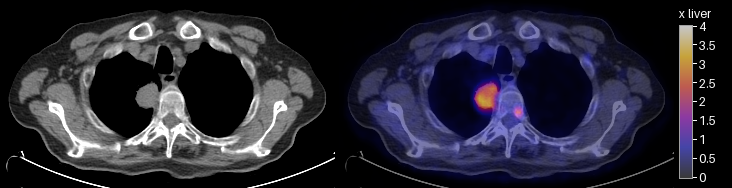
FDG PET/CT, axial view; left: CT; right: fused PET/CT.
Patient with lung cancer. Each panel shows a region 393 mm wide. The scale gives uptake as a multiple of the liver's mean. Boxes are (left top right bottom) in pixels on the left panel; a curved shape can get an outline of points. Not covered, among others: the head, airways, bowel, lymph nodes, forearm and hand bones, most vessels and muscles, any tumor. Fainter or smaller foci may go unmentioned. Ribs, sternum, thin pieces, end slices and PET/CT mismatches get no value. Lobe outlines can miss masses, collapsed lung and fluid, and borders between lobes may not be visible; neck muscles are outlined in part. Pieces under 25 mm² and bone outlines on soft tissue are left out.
The slice passes through the chest.
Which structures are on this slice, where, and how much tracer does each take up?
Upper lobe of the left lung, (179 44 250 135), about 0.2 x liver. The upper lobe of the right lung is at (91 53 156 135), about 0.2 x liver. Left paraspinal muscles (174 136 195 154): about 0.5 x liver. Right paraspinal muscles: (147 136 165 153). Left clavicle (180 22 201 38): about 0.5 x liver. Right clavicle (127 23 151 39): about 0.4 x liver. Left scapula at outline 280,100 286,108 277,113 273,125 262,142 268,152 258,155 253,151 236,151 251,145 263,135 272,122 274,104. Right scapula: outline 50,101 61,105 65,121 74,134 84,141 95,142 100,147 86,147 77,156 68,153 73,147 72,142 60,118 50,111. Vertebrae (parts of three levels), (161 86 181 96) and (158 99 184 118) and (144 122 167 143) and (173 124 197 143) and (164 130 176 157), about 1.0 x liver. Right ribs: (106 49 119 57) and (83 68 93 86) and (88 111 112 133) and (126 118 155 144). Left ribs: (210 39 227 51) and (241 59 254 75) and (245 97 256 123) and outline 186,119 206,136 232,138 232,142 212,144 201,141 187,127.
A focus of increased uptake lies in the chest, right of the midline, next to the upper lobe of the right lung, at (135 82 160 111); up to 3.2 x liver.